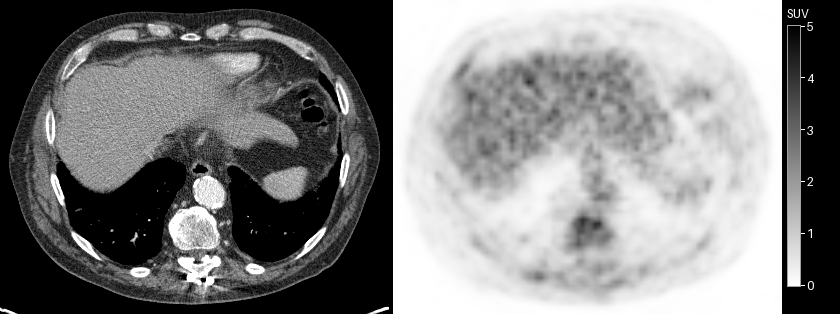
18F-FDG PET/CT, transverse slice; CT on the left, PET in inverted gray scale on the right.
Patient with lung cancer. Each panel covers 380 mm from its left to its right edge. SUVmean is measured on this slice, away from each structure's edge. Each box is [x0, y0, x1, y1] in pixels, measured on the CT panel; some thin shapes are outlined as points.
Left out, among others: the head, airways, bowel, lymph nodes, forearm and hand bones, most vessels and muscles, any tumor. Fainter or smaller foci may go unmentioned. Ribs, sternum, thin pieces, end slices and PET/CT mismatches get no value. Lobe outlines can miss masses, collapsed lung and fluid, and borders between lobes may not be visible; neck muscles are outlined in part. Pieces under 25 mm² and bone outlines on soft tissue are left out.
Level of the lung bases and upper abdomen.
Outlined structures:
- Liver: [56, 55, 292, 188]; SUVmean 2.2
- Left lower lobe: [229, 156, 340, 261]; SUVmean 0.4, well below the liver
- Right lower lobe: [59, 160, 185, 266]; SUVmean 0.5, well below the liver
- Left upper lobe: [319, 74, 332, 90]
- Spleen: [264, 167, 306, 198]
- Right ventricle: [213, 54, 257, 83]; SUVmean 1.6, below the liver
- Aorta: [193, 176, 225, 207]; SUVmean 2.0, similar to the liver
- Inferior vena cava: [142, 142, 161, 158]
- Left deep back muscles: [221, 267, 252, 286]; SUVmean 1.3
- Right deep back muscles: [147, 267, 187, 291]; SUVmean 1.5
- Sternum: [185, 34, 195, 39]
- Vertebra: [170, 207, 218, 249] and [178, 258, 220, 277]; SUVmean 2.4
- Right ribs: [62, 58, 80, 78] and [47, 113, 54, 143] and [52, 176, 63, 204] and [73, 233, 100, 260] and [132, 267, 149, 275]
- Left ribs: [336, 84, 348, 113] and [339, 154, 348, 187] and [295, 228, 325, 258] and [246, 264, 261, 273]